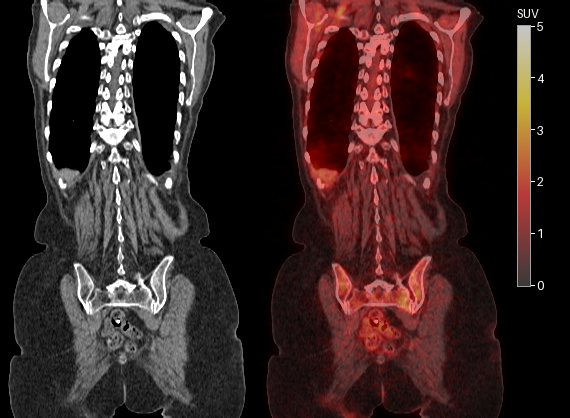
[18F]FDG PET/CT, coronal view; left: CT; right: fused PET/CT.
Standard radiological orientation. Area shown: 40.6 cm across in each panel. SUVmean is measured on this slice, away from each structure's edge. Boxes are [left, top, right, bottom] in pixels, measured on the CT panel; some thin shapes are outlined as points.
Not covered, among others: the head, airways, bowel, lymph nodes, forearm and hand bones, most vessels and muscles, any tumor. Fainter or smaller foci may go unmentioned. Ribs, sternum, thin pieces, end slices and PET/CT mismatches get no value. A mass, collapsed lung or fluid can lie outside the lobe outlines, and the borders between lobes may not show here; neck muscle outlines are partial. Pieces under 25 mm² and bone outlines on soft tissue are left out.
The plane lies in the back part of the trunk.
[{"structure": "liver", "location": "[66, 172, 70, 175]"}, {"structure": "lower lobe of the left lung", "location": "[132, 66, 177, 173]", "uptake": "mean SUV 0.5"}, {"structure": "lower lobe of the right lung", "location": "[49, 58, 99, 170]", "uptake": "mean SUV 0.6"}, {"structure": "upper lobe of the left lung", "location": "[134, 22, 179, 95]", "uptake": "mean SUV 0.5"}, {"structure": "upper lobe of the right lung", "location": "[63, 30, 98, 59]", "uptake": "mean SUV 0.6"}, {"structure": "left paraspinal muscles", "location": "[120, 165, 158, 269] and [122, 0, 139, 29] and [124, 152, 129, 155]", "uptake": "mean SUV 0.8"}, {"structure": "right paraspinal muscles", "location": "[76, 165, 116, 280] and [97, 4, 117, 33]", "uptake": "mean SUV 0.8"}, {"structure": "left gluteus maximus", "location": "[139, 274, 191, 398]", "uptake": "mean SUV 0.8"}, {"structure": "right gluteus maximus", "location": "outline 67,274 72,279 74,295 84,316 88,319 93,335 97,339 105,358 105,368 101,374 76,396 73,396 73,392 78,387 80,364 73,340 73,322 67,314 61,290 62,277", "uptake": "mean SUV 0.8"}, {"structure": "left gluteus medius", "location": "[167, 266, 173, 278]"}, {"structure": "left iliac bone", "location": "[150, 255, 172, 312]", "uptake": "mean SUV 1.9"}, {"structure": "right iliac bone", "location": "[73, 262, 92, 312]", "uptake": "mean SUV 1.9"}, {"structure": "sacrum", "location": "[89, 277, 153, 312]", "uptake": "mean SUV 1.9"}, {"structure": "left scapula", "location": "outline 204,7 209,7 211,14 193,36 195,45 193,56 194,81 193,91 189,104 187,104 186,99 190,96 193,83 191,67 194,41 188,33 181,31 176,22 178,21 184,30 194,30 200,21", "uptake": "mean SUV 1.1"}, {"structure": "right scapula", "location": "outline 41,0 45,0 46,14 50,22 60,22 65,18 65,15 69,15 66,20 56,25 51,32 46,66 48,80 45,80 45,56 48,50 50,28 43,12"}, {"structure": "vertebrae (parts of 17 levels)", "location": "[117, 0, 120, 5] and [118, 13, 121, 20] and [132, 15, 138, 25] and [115, 24, 125, 33] and [101, 30, 133, 46] and [105, 45, 117, 57] and [123, 45, 128, 53] and [108, 56, 112, 66] and [121, 60, 124, 68] and [105, 73, 109, 81] and [118, 75, 122, 83] and [103, 88, 108, 98] and [117, 90, 121, 98] and [101, 103, 123, 125] and [96, 124, 128, 143] and [123, 142, 131, 149] and [96, 144, 103, 153] and [107, 148, 123, 162] and [123, 159, 128, 168] and [101, 161, 104, 170] and [112, 167, 119, 183] and [115, 189, 119, 203] and [117, 208, 120, 222] and [117, 227, 123, 241] and [117, 247, 123, 261] and [117, 264, 124, 273]", "uptake": "mean SUV 1.6"}, {"structure": "right ribs", "location": "[67, 26, 81, 33] and [90, 28, 101, 36] and [59, 41, 68, 50] and [99, 43, 105, 50] and [101, 56, 106, 63] and [53, 58, 60, 70] and [100, 69, 105, 78] and [50, 79, 55, 91] and [98, 84, 102, 95] and [47, 101, 51, 115] and [95, 103, 100, 111] and [93, 122, 97, 128] and [45, 126, 49, 140] and [90, 144, 95, 151] and [47, 152, 51, 160] and [59, 178, 65, 186]"}, {"structure": "left ribs", "location": "[140, 13, 168, 21] and [134, 30, 139, 35] and [171, 32, 180, 42] and [131, 45, 135, 51] and [179, 51, 183, 61] and [127, 58, 131, 68] and [125, 71, 130, 81] and [180, 73, 183, 85] and [124, 86, 128, 96] and [178, 92, 182, 104] and [125, 101, 130, 111] and [177, 112, 180, 125] and [127, 120, 132, 128] and [174, 131, 179, 141] and [133, 141, 139, 151] and [173, 150, 177, 162] and [148, 174, 152, 179] and [165, 176, 170, 186]"}]